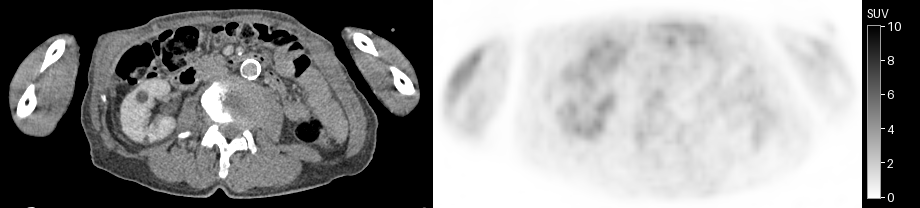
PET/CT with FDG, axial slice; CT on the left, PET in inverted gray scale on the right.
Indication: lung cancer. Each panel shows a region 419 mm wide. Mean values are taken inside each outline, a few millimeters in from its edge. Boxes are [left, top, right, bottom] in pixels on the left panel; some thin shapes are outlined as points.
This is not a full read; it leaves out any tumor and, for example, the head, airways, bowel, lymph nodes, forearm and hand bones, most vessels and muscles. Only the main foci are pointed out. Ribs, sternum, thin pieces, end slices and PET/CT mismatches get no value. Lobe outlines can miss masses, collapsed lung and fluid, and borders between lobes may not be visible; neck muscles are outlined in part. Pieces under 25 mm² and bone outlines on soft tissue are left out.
The slice passes through the abdomen.
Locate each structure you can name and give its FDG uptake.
Structures:
- Right kidney: [120, 79, 175, 141]; SUVmean 2.5
- Pancreas: [202, 56, 213, 61]
- Aorta: [241, 59, 260, 78]; SUVmean 1.5
- Inferior vena cava: [202, 66, 226, 78]
- Left deep back muscles: [233, 148, 298, 187]; SUVmean 1.0
- Right deep back muscles: [151, 142, 216, 184]; SUVmean 0.8
- Left psoas: [262, 97, 281, 138]; SUVmean 1.3
- Right psoas: [177, 94, 198, 127]; SUVmean 1.1
- Vertebrae (parts of two levels): [201, 83, 229, 121] and [202, 125, 216, 145] and [244, 131, 255, 152] and [179, 133, 187, 138] and outline 214,133 220,134 227,145 236,139 244,139 246,142 246,148 236,148 227,157 229,165 224,176 219,175 221,148 216,142 208,145
There is a focus of increased uptake in or next to an elbow, forearm or hand (peak SUV 4.2 in this picture), at [24, 74, 28, 80].